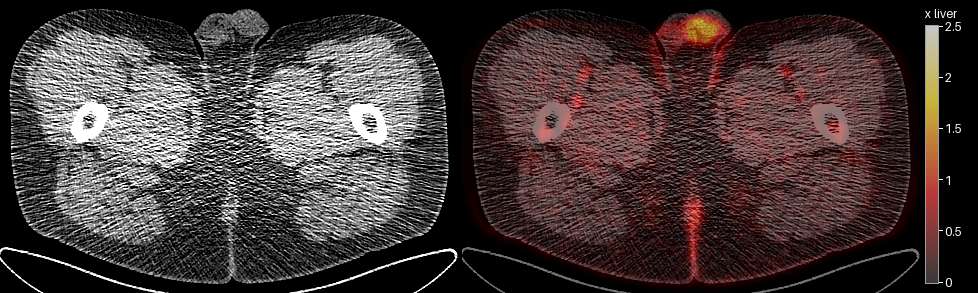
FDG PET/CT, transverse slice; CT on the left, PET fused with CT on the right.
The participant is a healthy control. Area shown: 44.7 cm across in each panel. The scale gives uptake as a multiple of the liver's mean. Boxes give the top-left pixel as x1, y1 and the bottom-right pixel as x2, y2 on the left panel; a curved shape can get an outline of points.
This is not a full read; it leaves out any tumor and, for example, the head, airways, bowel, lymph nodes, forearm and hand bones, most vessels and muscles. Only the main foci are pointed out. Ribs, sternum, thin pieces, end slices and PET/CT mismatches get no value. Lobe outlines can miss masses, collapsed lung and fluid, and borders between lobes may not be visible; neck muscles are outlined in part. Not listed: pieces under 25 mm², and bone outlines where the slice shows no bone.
Level of the upper thighs, below the pelvic bones.
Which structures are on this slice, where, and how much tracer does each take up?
On this slice:
- Left gluteus maximus: x1=302 y1=158 x2=404 y2=237; mean uptake 0.2 times the liver's
- Right gluteus maximus: x1=60 y1=164 x2=160 y2=240; mean uptake 0.2 times the liver's
- Left femur: x1=349 y1=103 x2=387 y2=144; mean uptake 0.3 times the liver's
- Right femur: x1=70 y1=101 x2=108 y2=141; mean uptake 0.3 times the liver's